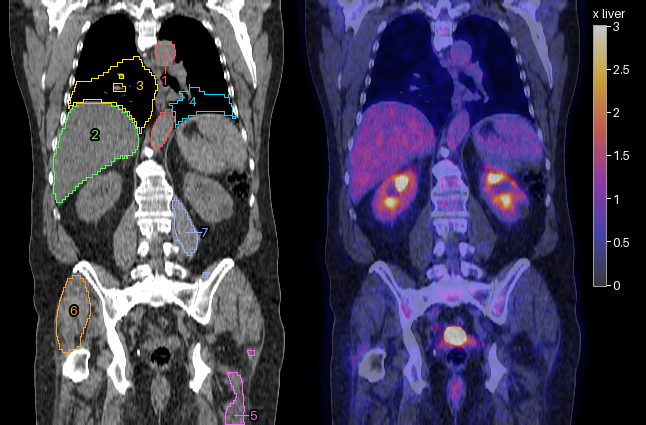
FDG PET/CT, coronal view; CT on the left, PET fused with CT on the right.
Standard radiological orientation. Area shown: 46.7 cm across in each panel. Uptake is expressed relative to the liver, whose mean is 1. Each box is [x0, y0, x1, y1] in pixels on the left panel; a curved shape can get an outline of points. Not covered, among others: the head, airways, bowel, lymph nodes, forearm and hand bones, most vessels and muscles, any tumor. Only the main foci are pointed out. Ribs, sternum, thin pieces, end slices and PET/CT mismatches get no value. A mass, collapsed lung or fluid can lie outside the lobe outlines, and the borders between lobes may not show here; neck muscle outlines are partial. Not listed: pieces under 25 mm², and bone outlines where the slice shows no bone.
The plane lies in the back part of the trunk.
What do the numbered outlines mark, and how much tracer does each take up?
1: aorta, mean uptake 0.8 times the liver's
2: liver, mean uptake on this slice 1.1 times the whole liver's mean
3: right lower lobe, mean uptake 0.4 times the liver's
4: left lower lobe, mean uptake 0.4 times the liver's
5: left gluteus maximus, mean uptake 0.2 times the liver's
6: right gluteus medius, mean uptake 0.4 times the liver's
7: left psoas and iliacus, mean uptake 0.3 times the liver's
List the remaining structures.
Right adrenal gland: [123, 159, 127, 165]
Left kidney: [183, 172, 232, 221]; mean uptake 1.4 times the liver's
Right kidney: [76, 172, 121, 221]; mean uptake 1.9 times the liver's
Left upper lobe: [159, 16, 227, 96]; mean uptake 0.3 times the liver's
Right upper lobe: [76, 16, 137, 80]; mean uptake 0.3 times the liver's
Spleen: [176, 112, 246, 174]; mean uptake 0.8 times the liver's
Pulmonary artery: [171, 66, 187, 86]
Left deep back muscles: [155, 0, 170, 5]
Right deep back muscles: [125, 0, 141, 5]
Right gluteus maximus: [76, 409, 88, 424]
Left gluteus medius: [218, 269, 260, 343]; mean uptake 0.3 times the liver's
Right gluteus minimus: [96, 309, 100, 321]
Right psoas: [114, 203, 135, 268]; mean uptake 0.3 times the liver's
Right iliacus: [95, 269, 113, 286]
Left ilium: outline 223,259 232,259 233,265 225,272 212,294 210,315 206,324 202,324 201,321 197,321 191,315 199,284 200,281 204,284 205,281 209,280 219,262 222,262; mean uptake 0.7 times the liver's
Left hip bone: [190, 344, 210, 393]; mean uptake 0.5 times the liver's
Right ilium and ischium: outline 78,262 89,262 97,280 100,281 102,287 105,287 106,291 112,291 113,287 117,305 122,309 123,315 116,319 113,330 124,353 124,380 129,384 124,393 120,393 117,390 107,371 114,358 114,353 110,349 107,340 101,297 98,296 95,287 92,286 81,271 73,271; mean uptake 0.7 times the liver's
Sacrum: [117, 281, 198, 315]; mean uptake 0.7 times the liver's
Right femur: [63, 350, 89, 383]; mean uptake 0.2 times the liver's
Left humerus: [239, 0, 243, 2]
Right humerus: [42, 0, 61, 8]
Left scapula: outline 208,0 238,0 239,3 242,3 239,9 239,18 245,25 251,58 255,66 255,86 247,62 236,40 233,25 230,24 226,15 222,15 221,11 211,8 208,5; mean uptake 0.5 times the liver's
Right scapula: [48, 0, 86, 33] and [42, 75, 44, 86]; mean uptake 0.6 times the liver's
Vertebrae (parts of 10 levels): [141, 0, 154, 8] and [123, 3, 143, 18] and [152, 3, 172, 15] and [145, 22, 149, 24] and [139, 25, 155, 43] and [140, 41, 150, 49] and [145, 159, 159, 168] and [136, 172, 168, 193] and [137, 194, 171, 215] and [138, 219, 170, 236] and [138, 244, 147, 255] and [164, 244, 177, 252] and [165, 262, 185, 277] and [131, 266, 165, 280]; mean uptake 0.8 times the liver's
Right ribs: [112, 0, 121, 8] and [135, 19, 138, 30] and [82, 22, 89, 33] and [77, 44, 81, 52] and [73, 59, 77, 68] and [69, 78, 73, 86] and [65, 94, 69, 102] and [61, 112, 64, 124] and [52, 137, 55, 149] and [48, 172, 51, 183] and [54, 209, 58, 218]
Left ribs: [203, 19, 211, 30] and [156, 22, 160, 30] and [215, 37, 220, 46] and [220, 56, 225, 65] and [225, 72, 229, 80] and [228, 87, 233, 96] and [233, 106, 237, 118] and [242, 128, 246, 140] and [250, 159, 254, 168] and [250, 194, 253, 205]
Increased uptake in or close to the left kidney lies at [191, 172, 211, 183] and [200, 194, 214, 208]; brightest of these: peak above 3 times the liver's mean, the top of the scale. Increased uptake in or close to the right kidney lies at [88, 197, 102, 208] and [98, 175, 113, 193]; brightest of these: peak above 3 times the liver's mean, the top of the scale.
Further areas of uptake in the abdomen or pelvis: [148, 325, 170, 346]; peak above 3 times the liver's mean, the top of the scale.